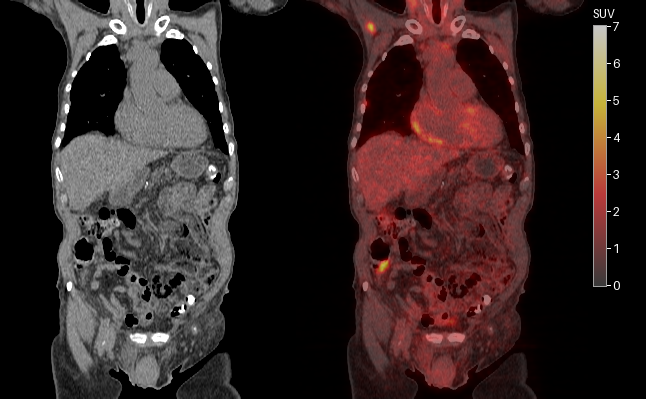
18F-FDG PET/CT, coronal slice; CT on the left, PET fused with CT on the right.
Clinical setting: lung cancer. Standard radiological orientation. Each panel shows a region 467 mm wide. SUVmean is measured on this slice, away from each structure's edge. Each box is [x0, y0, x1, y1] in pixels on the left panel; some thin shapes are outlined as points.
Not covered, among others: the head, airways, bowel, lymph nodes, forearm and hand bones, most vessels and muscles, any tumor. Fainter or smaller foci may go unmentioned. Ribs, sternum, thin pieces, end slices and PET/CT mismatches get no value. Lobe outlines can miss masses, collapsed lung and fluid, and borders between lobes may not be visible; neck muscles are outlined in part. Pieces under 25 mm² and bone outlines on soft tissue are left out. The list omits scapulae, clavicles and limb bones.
The plane lies in the front part of the trunk.
Liver, [60, 135, 165, 209], SUVmean 1.7. Right middle lobe [62, 101, 118, 143]: SUVmean 0.7, below the liver. Left upper lobe outline 166,39 183,39 187,41 206,67 213,82 226,151 214,145 205,116 188,100 175,77 164,65 161,59 161,49 162,43: SUVmean 0.5, well below the liver. The right upper lobe is at [70, 45, 124, 108], SUVmean 0.5, well below the liver. Pancreas at [150, 167, 169, 179]. Stomach, [170, 152, 207, 177] and [111, 167, 148, 203], SUVmean 1.1, below the liver. Myocardium, outline 169,101 180,101 190,105 201,114 205,127 205,138 200,145 193,145 192,147 173,145 159,130 155,120 165,122 171,129 173,136 183,142 195,142 201,138 201,127 195,114 190,110 177,110 170,113 165,106, SUVmean 1.9, similar to the liver. Right atrium, [115, 99, 150, 143], SUVmean 1.9, similar to the liver. The left ventricle is at [155, 107, 200, 141], SUVmean 2.0, above the liver. Right ventricle, [146, 122, 169, 145], SUVmean 1.4, below the liver. Aorta [130, 51, 158, 111]: SUVmean 1.4, below the liver. The left iliac or femoral artery is at [191, 324, 196, 332]. Right iliac or femoral artery [97, 317, 108, 353]: SUVmean 1.2, below the liver. The right iliac or femoral vein is at [106, 324, 115, 349]. The pulmonary artery is at [153, 71, 178, 96], SUVmean 1.4, below the liver. Right iliopsoas [71, 294, 97, 342]: SUVmean 0.8. Left hip bone: [151, 332, 168, 342]. Right hip bone at [130, 333, 145, 342] and [66, 281, 70, 289]. Right ribs: [98, 34, 115, 44] and [86, 52, 89, 59] and [72, 71, 75, 76] and [65, 84, 70, 91] and [64, 105, 68, 113] and [60, 124, 63, 130] and [56, 137, 59, 145] and [56, 167, 61, 179]. Left ribs at [167, 30, 183, 38] and [193, 47, 196, 53] and [206, 62, 210, 68] and [213, 77, 216, 83] and [219, 103, 221, 111] and [223, 124, 227, 132] and [229, 142, 232, 153] and [229, 176, 232, 179].
There is a focus of increased uptake in the lower neck or upper chest, right of the midline (peak SUV 5.1 in this picture), at [70, 22, 78, 33]. There is a focus of increased uptake in the lower neck, right of the midline (peak SUV 2.9 in this picture), at [113, 0, 119, 6]. There is a focus of increased uptake in the chest, left of the midline, next to the aorta (peak SUV 2.9 in this picture), at [146, 45, 152, 48].
There is also increased uptake at [84, 260, 91, 271] (peak SUV 5.5 in this picture), outside the named organs.